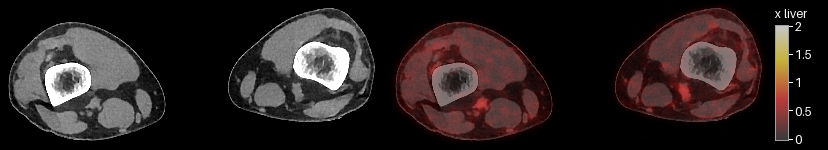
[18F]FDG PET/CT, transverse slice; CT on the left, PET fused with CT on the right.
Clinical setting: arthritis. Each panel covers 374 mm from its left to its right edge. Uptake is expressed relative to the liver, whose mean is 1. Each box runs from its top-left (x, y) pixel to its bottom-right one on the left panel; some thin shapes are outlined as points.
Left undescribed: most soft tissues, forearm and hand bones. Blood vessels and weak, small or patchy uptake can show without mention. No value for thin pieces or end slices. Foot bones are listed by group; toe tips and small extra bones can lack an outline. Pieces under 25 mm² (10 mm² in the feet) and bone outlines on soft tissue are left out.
The slice passes through the thighs.
[{"structure": "left femur", "location": "(293, 40) to (349, 88)", "uptake": "mean uptake 0.1 times the liver's"}, {"structure": "right femur", "location": "(44, 62) to (91, 105)", "uptake": "mean uptake 0.1 times the liver's"}]